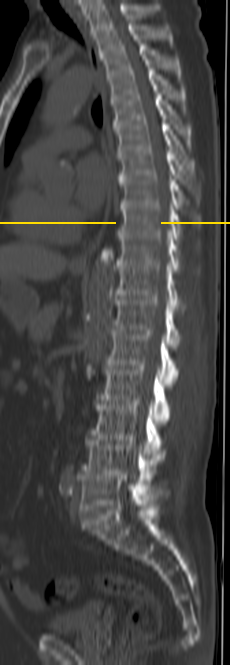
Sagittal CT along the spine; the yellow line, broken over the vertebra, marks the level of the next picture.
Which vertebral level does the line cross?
Level: T9.
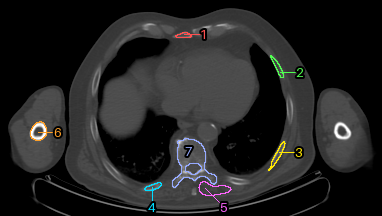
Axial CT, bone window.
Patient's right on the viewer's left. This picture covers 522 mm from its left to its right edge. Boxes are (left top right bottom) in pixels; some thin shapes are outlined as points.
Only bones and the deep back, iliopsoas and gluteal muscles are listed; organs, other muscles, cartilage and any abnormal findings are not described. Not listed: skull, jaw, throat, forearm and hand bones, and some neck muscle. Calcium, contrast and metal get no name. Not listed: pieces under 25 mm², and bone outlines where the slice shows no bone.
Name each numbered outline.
1: sternum
2: left 6th rib
3: left 8th rib
4: right 9th rib
5: left deep back muscles
6: right humerus
7: T9 vertebra
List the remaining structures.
Part of T8: (192 188 195 194)
Left 7th rib: (286 98 292 123)
Left 9th rib: (226 176 247 184)
Right 6th rib: (92 69 99 95)
Right 7th rib: (90 118 98 141)
Right 8th rib: (105 162 125 183)
Left humerus: (334 121 350 140)
Right deep back muscles: (157 181 190 197)